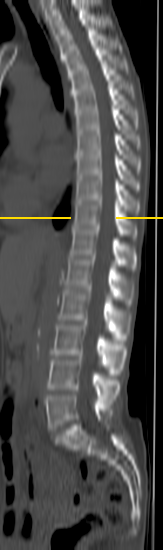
The yellow line on this side view shows where the following axial slice lies.
The line crosses the T11 vertebral body.
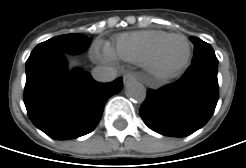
CT, axial slice, soft-tissue window.
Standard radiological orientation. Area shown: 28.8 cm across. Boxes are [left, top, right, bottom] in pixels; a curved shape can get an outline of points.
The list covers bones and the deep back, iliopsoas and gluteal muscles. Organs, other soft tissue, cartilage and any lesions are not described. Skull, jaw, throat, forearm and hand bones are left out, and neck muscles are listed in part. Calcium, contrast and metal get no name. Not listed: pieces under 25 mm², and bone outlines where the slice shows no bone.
[{"structure": "T11", "location": "[105, 97, 139, 140]"}, {"structure": "left rib 6", "location": "[201, 35, 213, 43]"}, {"structure": "left rib 7", "location": "[216, 51, 222, 61]"}, {"structure": "left rib 8", "location": "[217, 74, 221, 86]"}, {"structure": "left rib 9", "location": "[214, 100, 221, 114]"}, {"structure": "left rib 10", "location": "[184, 130, 201, 140]"}, {"structure": "left rib 11", "location": "[138, 119, 160, 137]"}, {"structure": "right rib 6", "location": "[36, 35, 49, 43]"}, {"structure": "right rib 7", "location": "[22, 51, 29, 62]"}, {"structure": "right rib 8", "location": "[21, 74, 25, 87]"}, {"structure": "right rib 9", "location": "[20, 101, 25, 113]"}, {"structure": "right rib 10", "location": "[37, 130, 52, 141]"}, {"structure": "right rib 11", "location": "[78, 132, 94, 140]"}, {"structure": "left paraspinal muscles", "location": "[125, 137, 171, 152]"}, {"structure": "right paraspinal muscles", "location": "[78, 136, 118, 152]"}]